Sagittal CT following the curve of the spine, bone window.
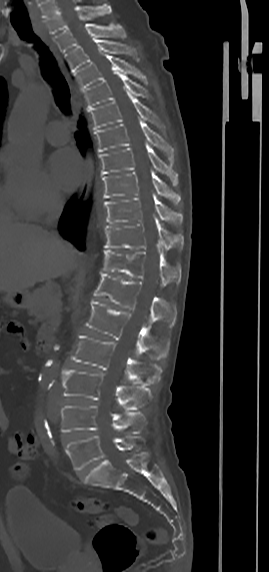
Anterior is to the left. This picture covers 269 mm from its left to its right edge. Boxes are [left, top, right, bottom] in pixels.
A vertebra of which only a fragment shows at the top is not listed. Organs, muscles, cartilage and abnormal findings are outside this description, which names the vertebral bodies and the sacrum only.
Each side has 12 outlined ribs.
Numbering runs down from C1 and counts 12 vertebrae as thoracic, with or without ribs. That leaves six lumbar vertebrae above the sacrum. Such a spine can be numbered in other ways too.
The vertebral bodies shown are:
C7: [40, 0, 56, 13] (only partly shown)
T1: [47, 14, 64, 29]
T2: [56, 30, 75, 47]
T3: [67, 46, 87, 65]
T4: [77, 64, 99, 83]
T5: [86, 81, 111, 102]
T6: [92, 102, 120, 123]
T7: [98, 124, 128, 147]
T8: [101, 148, 134, 171]
T9: [106, 172, 139, 195]
T10: [107, 198, 142, 219]
T11: [107, 223, 145, 245]
T12: [106, 250, 145, 275]
L1: [96, 274, 140, 305]
L2: [89, 302, 128, 336]
L3: [75, 334, 113, 367]
L4: [64, 370, 103, 397]
L5: [62, 406, 97, 429]
L6: [67, 436, 101, 468]
Sacrum and coccyx: [84, 456, 184, 561]